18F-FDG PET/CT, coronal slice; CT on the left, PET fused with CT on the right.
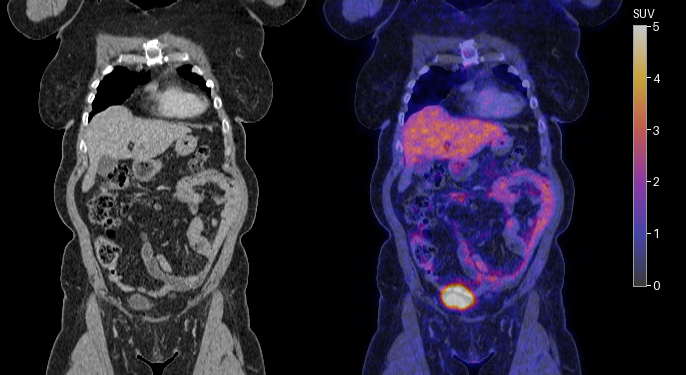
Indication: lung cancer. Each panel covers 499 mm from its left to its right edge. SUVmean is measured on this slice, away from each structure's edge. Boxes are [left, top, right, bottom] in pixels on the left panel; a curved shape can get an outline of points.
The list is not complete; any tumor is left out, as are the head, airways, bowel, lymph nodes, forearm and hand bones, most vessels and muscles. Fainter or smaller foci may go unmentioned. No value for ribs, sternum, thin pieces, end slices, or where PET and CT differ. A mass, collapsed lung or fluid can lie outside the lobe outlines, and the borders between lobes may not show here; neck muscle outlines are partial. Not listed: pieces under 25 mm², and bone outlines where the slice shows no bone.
The plane lies in the front part of the trunk.
[{"structure": "urinary bladder", "location": "[128, 294, 152, 308]", "uptake": "peak above SUV 5, the top of the scale"}, {"structure": "gallbladder", "location": "[96, 156, 116, 175]", "uptake": "SUVmean 1.4"}, {"structure": "liver", "location": "[82, 107, 189, 192]", "uptake": "SUVmean 2.5"}, {"structure": "right middle lobe", "location": "[89, 82, 137, 119]", "uptake": "SUVmean 0.5"}, {"structure": "left upper lobe", "location": "outline 181,67 188,67 190,73 200,77 208,93 197,83 181,76 178,72 178,69"}, {"structure": "right upper lobe", "location": "[100, 67, 148, 83]"}, {"structure": "stomach", "location": "[132, 161, 161, 181] and [175, 135, 196, 156]", "uptake": "SUVmean 1.4"}, {"structure": "myocardium", "location": "[201, 103, 204, 106]"}, {"structure": "right ventricle", "location": "[152, 86, 201, 117]", "uptake": "SUVmean 1.1"}, {"structure": "sternum", "location": "[144, 39, 161, 65]"}, {"structure": "right ribs", "location": "[103, 66, 111, 74] and [92, 81, 99, 87] and [88, 94, 94, 102] and [82, 112, 87, 125] and [81, 141, 85, 151]"}, {"structure": "left ribs", "location": "[183, 54, 186, 59] and [192, 67, 201, 74] and [206, 81, 212, 87] and [214, 97, 219, 108] and [223, 120, 227, 132]"}]
Increased uptake in or close to the urinary bladder lies at [126, 285, 156, 306]; peak above SUV 5, the top of the scale.